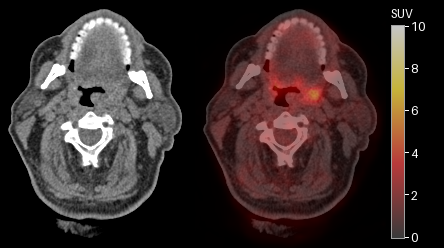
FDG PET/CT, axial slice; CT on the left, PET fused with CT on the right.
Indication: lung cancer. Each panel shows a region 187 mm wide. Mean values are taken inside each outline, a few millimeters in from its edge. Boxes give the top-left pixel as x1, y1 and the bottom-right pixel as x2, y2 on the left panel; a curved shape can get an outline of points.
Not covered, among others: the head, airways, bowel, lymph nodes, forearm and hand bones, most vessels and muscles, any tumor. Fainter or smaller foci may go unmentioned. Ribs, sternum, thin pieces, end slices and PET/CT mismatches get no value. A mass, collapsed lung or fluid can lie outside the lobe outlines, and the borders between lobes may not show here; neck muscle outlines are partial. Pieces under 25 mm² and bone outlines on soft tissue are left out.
Level of the upper cervical spine.
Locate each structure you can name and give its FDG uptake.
The cervical vertebra is at x1=61 y1=112 x2=112 y2=166, mean SUV 1.6.
There is a focus of increased uptake at the level of the upper neck, near the midline, in front of the spine (SUV up to 5.3 here), at x1=74 y1=74 x2=128 y2=104.